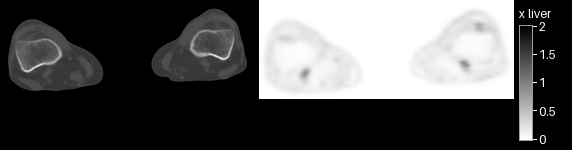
18F-FDG PET/CT, axial slice (bone window); left: CT; right: PET, darker meaning more uptake.
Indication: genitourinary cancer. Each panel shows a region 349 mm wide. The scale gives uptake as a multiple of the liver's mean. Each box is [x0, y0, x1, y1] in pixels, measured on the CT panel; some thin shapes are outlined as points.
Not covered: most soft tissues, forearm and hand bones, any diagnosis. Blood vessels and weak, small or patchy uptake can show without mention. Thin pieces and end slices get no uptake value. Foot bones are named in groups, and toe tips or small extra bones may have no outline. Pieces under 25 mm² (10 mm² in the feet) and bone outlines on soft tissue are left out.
At or near the knees.
On this slice:
Left femur: [190, 29, 234, 60]; about 0.1 x liver
Right femur: [15, 38, 62, 72]; about 0.1 x liver